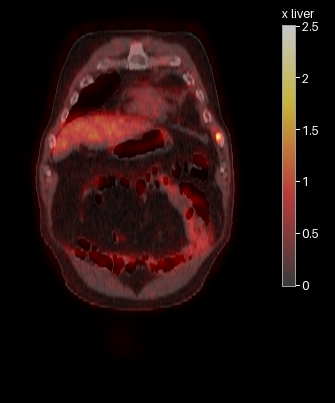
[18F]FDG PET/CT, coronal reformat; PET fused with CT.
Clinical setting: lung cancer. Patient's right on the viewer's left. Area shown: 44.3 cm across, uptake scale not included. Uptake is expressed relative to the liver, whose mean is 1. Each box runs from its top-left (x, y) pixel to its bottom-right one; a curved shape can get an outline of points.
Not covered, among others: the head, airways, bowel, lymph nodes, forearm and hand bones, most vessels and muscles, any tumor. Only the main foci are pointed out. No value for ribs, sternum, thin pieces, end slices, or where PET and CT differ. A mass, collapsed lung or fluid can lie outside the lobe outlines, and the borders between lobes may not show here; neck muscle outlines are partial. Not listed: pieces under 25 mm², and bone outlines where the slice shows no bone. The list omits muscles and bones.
The plane lies in the front part of the trunk.
| Structure | Location | Uptake |
|---|---|---|
| liver | (53, 119) to (151, 161) | mean uptake on this slice 0.9 times the whole liver's mean |
| middle lobe of the right lung | (66, 84) to (116, 121) | about 0.1 x liver |
| upper lobe of the right lung | (95, 72) to (117, 83) and (89, 84) to (93, 86) | - |
| stomach with its contents | (111, 128) to (172, 161) | about 0.3 x liver |
| right ventricle | (130, 87) to (168, 121) | about 0.6 x liver |